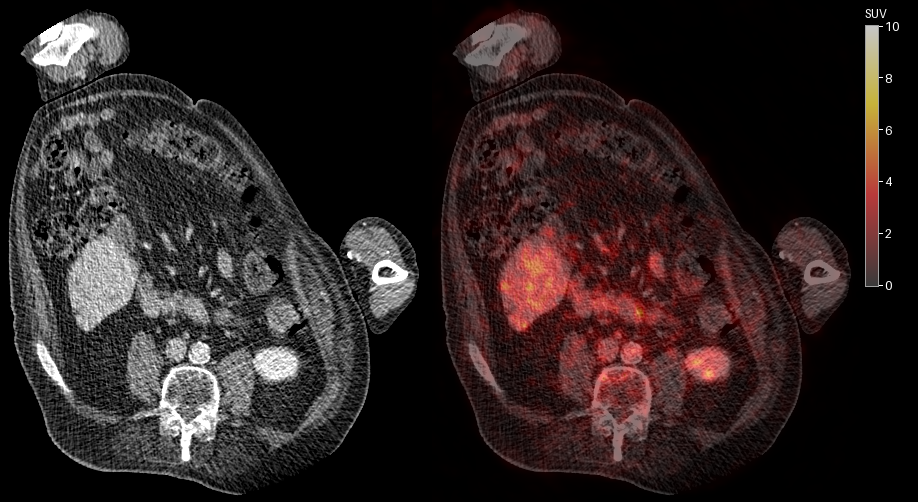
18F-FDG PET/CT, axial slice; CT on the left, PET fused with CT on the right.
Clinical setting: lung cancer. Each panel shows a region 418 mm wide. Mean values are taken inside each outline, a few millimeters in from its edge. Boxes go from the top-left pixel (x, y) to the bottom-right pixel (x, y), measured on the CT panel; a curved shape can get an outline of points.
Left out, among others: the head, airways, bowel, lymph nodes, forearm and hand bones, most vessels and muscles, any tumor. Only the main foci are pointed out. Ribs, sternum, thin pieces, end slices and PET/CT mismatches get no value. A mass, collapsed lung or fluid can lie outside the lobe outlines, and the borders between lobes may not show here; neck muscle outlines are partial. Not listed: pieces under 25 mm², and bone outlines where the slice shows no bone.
Lower abdomen, at the iliac crests.
Gallbladder, (108, 219) to (134, 250), SUVmean 2.0. Left kidney (253, 347) to (298, 381): SUVmean 3.4. Liver (70, 236) to (137, 330): SUVmean 3.3 away from the focus. Aorta (188, 342) to (209, 363): SUVmean 3.1. The inferior vena cava is at (165, 338) to (186, 360), SUVmean 2.3. The left deep back muscles are at (195, 433) to (255, 475), SUVmean 0.5. Right deep back muscles, (111, 425) to (178, 461), SUVmean 0.7. The left psoas is at (219, 351) to (252, 414), SUVmean 0.9. The right psoas is at (127, 336) to (161, 400), SUVmean 1.5. Right hip bone: outline (38, 342) (46, 348) (61, 380) (69, 388) (70, 395) (65, 394) (42, 366) (36, 350). Left humerus (372, 260) to (407, 284): SUVmean 0.7. Right humerus, (34, 22) to (93, 65), SUVmean 0.2. The vertebrae (parts of two levels) are at (133, 367) to (220, 452) and (188, 426) to (203, 437) and (168, 427) to (178, 435) and (182, 451) to (187, 459), SUVmean 2.0.
Increased uptake in or close to the left kidney lies at (261, 360) to (267, 363) and (274, 370) to (279, 376); brightest of these: peak SUV 5.6 in this picture.
There is a focus of increased uptake in the liver (peak SUV 5.3 in this picture), at (95, 262) to (109, 272).